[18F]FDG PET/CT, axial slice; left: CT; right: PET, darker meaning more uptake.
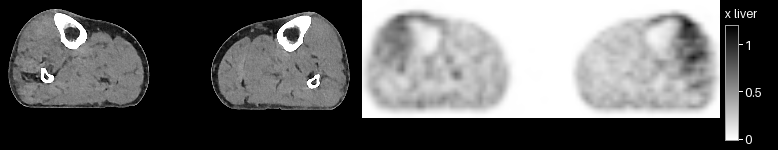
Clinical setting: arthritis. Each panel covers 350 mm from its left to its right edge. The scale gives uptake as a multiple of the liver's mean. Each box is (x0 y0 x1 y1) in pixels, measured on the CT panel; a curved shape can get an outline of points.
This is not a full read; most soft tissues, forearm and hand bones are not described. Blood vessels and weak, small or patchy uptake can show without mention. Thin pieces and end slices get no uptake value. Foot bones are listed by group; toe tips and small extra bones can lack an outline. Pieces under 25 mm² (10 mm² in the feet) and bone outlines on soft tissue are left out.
The slice passes through the lower legs.
The left fibula is at (308 75 319 88). The right fibula is at (41 67 52 83). The left tibia is at (277 15 310 51), about 0.2 x liver. Right tibia, (53 12 86 49), about 0.2 x liver.